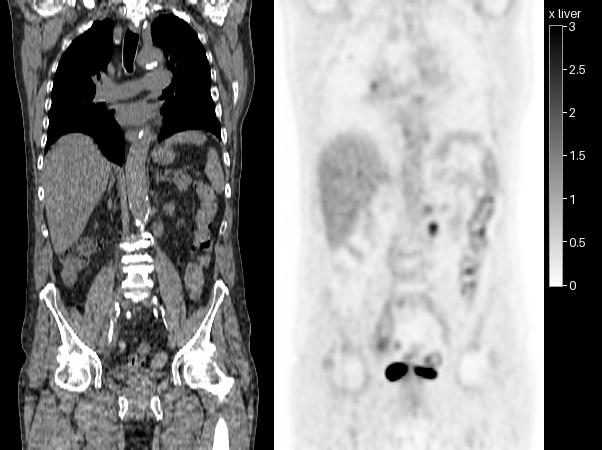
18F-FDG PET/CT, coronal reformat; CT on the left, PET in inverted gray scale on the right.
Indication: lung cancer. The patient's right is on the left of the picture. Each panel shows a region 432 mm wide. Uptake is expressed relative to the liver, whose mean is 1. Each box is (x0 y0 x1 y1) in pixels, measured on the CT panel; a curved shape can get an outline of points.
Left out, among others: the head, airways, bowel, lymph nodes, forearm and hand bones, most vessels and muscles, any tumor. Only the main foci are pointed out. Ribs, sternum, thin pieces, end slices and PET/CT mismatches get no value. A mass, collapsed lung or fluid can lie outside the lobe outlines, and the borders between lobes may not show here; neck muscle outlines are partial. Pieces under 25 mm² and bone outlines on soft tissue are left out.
The plane lies in the middle of the trunk.
Left adrenal at (156 169 169 180). Right adrenal: (108 172 115 190). Bladder (113 366 161 380): peak above the display maximum of 3 x liver. The left kidney is at (176 219 183 227). Right kidney: (94 222 98 227). Liver, (42 134 109 252), mean uptake on this slice 1.0 times the whole liver's mean. Lower lobe of the left lung (160 100 219 140): about 0.2 x liver. Lower lobe of the right lung, (47 109 123 165), about 0.3 x liver. Middle lobe of the right lung, (49 91 106 118), about 0.2 x liver. The upper lobe of the left lung is at (151 16 212 111), about 0.2 x liver. Upper lobe of the right lung (52 19 112 93): about 0.2 x liver. Pancreas (173 172 190 190): about 0.6 x liver. Spleen (204 147 223 193) and (165 131 205 146): about 0.8 x liver. The stomach with its contents is at (153 147 175 165), about 0.7 x liver. Left atrium (118 103 150 124): about 0.7 x liver. The aorta is at (126 125 150 224) and (137 47 162 65), about 0.8 x liver. Left iliac artery at (160 306 169 330) and (153 297 157 302). The right iliac artery is at (108 303 118 346). Left iliac vein: (168 331 175 346) and (142 297 153 308). The right iliac vein is at (108 287 120 318) and (99 328 108 352). The portal or splenic vein is at (173 172 180 177). The pulmonary artery is at (100 72 169 99), about 0.8 x liver. Left gluteus medius (222 297 243 365): about 0.3 x liver. Right gluteus medius, (29 303 47 374), about 0.3 x liver. The left gluteus minimus is at (211 312 230 368), about 0.3 x liver. The right gluteus minimus is at (45 312 59 365), about 0.4 x liver. Left iliopsoas muscle, outline 158,253 166,256 169,265 172,266 177,275 187,319 193,315 193,312 197,312 207,302 209,294 212,294 212,302 207,315 184,346 179,346 175,340 165,315 165,306 160,296 160,284 157,274 and (206 397 214 411), about 0.3 x liver. Right iliopsoas muscle, (59 266 113 349) and (61 397 72 411), about 0.4 x liver. Left iliac bone and acetabulum outline 216,281 222,281 224,286 227,287 227,293 224,294 223,299 217,306 210,325 208,343 213,344 213,352 211,355 206,355 205,358 194,358 190,365 178,372 180,383 173,383 172,366 175,356 179,350 182,350 183,347 190,343 208,315 214,299: about 0.4 x liver. Left ischiopubic ramus at (150 397 161 418). Right iliac bone and acetabulum outline 46,284 53,284 55,287 55,302 66,324 79,337 81,343 88,350 92,350 99,359 101,366 100,386 94,386 95,375 91,371 79,368 78,365 63,365 59,358 59,347 63,346 59,325 45,300 40,299 41,291 44,290: about 0.6 x liver. Right pubis at (119 397 127 418). Right clavicle at (84 0 93 8). Left femur, (184 356 232 402) and (213 416 228 449), about 0.2 x liver. The right femur is at (55 362 90 390), about 0.3 x liver. Left humerus, (203 0 231 11), about 0.2 x liver. The right humerus is at (33 0 64 15), about 0.2 x liver. Left scapula (205 6 225 24) and (233 81 237 102) and (191 0 196 2): about 0.5 x liver. Right scapula: (68 0 74 5). Vertebrae (parts of five levels) (124 0 145 8) and (127 9 145 24) and (137 244 144 246) and (124 247 134 249) and (124 253 147 265) and (124 266 149 286) and (125 287 150 299): about 0.5 x liver. Right ribs: (121 9 124 11) and (80 22 90 33) and (62 41 70 49) and (52 62 56 71) and (47 81 52 90) and (45 100 49 108) and (43 119 47 127) and (42 134 45 146) and (38 156 41 168) and (39 187 43 199) and (42 225 47 236). Left ribs at (148 6 158 11) and (174 9 189 21) and (198 34 205 43) and (206 53 210 61) and (211 69 215 80) and (211 87 217 99) and (216 106 221 118) and (221 128 226 143) and (224 153 228 165) and (226 184 229 196) and (220 222 226 233).
Increased uptake in or close to the bladder lies at (111 362 134 380) and (140 366 162 377); highest among them: peak above the display maximum of 3 x liver.
Focal uptake in the chest, right of the midline, at (98 84 101 86): up to 1.6 x liver.
There is increased uptake outside the named organs at (156 225 161 233) (up to 2.7 x liver).